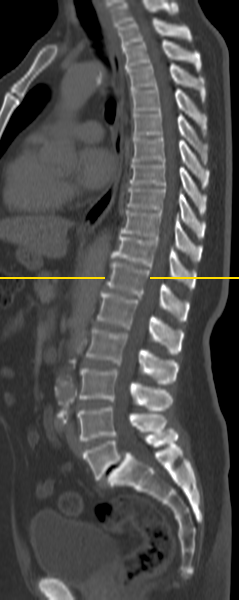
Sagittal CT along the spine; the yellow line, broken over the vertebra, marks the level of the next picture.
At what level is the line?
The line runs through the body of T12.
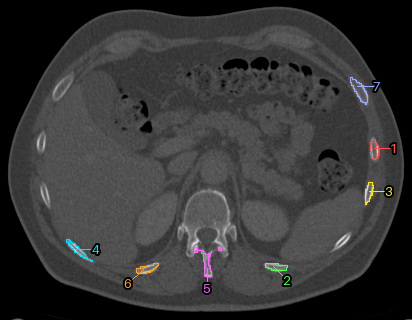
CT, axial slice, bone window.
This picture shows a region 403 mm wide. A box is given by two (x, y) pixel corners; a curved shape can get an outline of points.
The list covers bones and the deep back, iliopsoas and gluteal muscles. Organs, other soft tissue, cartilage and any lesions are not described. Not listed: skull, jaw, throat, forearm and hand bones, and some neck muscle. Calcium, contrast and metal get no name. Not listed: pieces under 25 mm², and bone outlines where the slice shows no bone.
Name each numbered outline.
1: left 8th rib
2: left 11th rib
3: left 9th rib
4: right 10th rib
5: T11 vertebra
6: right 11th rib
7: left 7th rib
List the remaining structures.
T12 vertebra: (181, 190)-(230, 256)
Left 10th rib: (333, 231)-(350, 250)
Left 12th rib: (228, 226)-(236, 240)
Right 7th rib: (53, 72)-(73, 99)
Right 8th rib: (37, 131)-(45, 150)
Right 9th rib: (40, 182)-(49, 207)
Right 12th rib: (178, 227)-(184, 239)
Left deep back muscles: (214, 253)-(276, 292)
Right deep back muscles: (142, 254)-(201, 290)